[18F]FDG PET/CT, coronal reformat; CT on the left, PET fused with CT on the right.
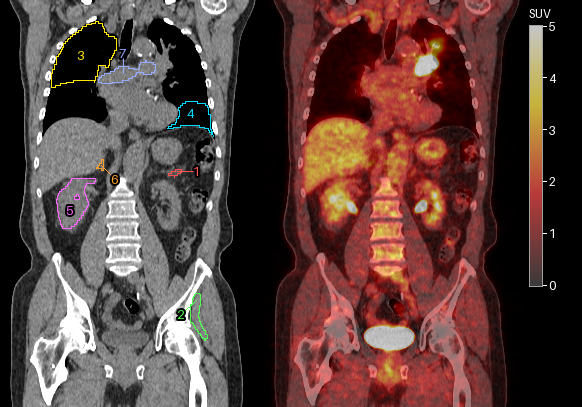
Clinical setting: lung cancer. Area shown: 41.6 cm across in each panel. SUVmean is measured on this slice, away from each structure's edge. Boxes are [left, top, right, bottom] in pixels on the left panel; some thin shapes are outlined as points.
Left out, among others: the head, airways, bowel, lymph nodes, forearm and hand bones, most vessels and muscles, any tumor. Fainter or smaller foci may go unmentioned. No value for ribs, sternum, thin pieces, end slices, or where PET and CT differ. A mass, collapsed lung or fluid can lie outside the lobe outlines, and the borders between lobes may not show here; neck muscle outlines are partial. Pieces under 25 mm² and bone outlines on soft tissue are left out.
The plane lies in the middle of the trunk.
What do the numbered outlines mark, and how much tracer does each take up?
1: pancreas
2: left gluteus minimus, SUVmean 1.1
3: right upper lobe, SUVmean 0.6, well below the liver
4: left lower lobe, SUVmean 0.5, well below the liver
5: right kidney, SUVmean 3.0, similar to the liver
6: right adrenal gland
7: pulmonary artery, SUVmean 1.8, below the liver
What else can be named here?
Left adrenal gland: [147, 167, 154, 173]
Urinary bladder: [102, 330, 147, 346]; peak above SUV 5, the top of the scale
Left kidney: [151, 180, 180, 230]; SUVmean 2.8, similar to the liver
Liver: [38, 118, 109, 190]; SUVmean 2.9
Right lower lobe: [43, 101, 106, 132]; SUVmean 0.6, well below the liver
Right middle lobe: [47, 81, 102, 106]; SUVmean 0.6, well below the liver
Left upper lobe: [147, 21, 207, 106]; SUVmean 0.8, well below the liver
Stomach: [151, 137, 181, 164]; SUVmean 2.5, similar to the liver
Myocardium: [146, 99, 177, 128]; SUVmean 1.3, below the liver
Left atrium: [110, 83, 154, 119]; SUVmean 2.0, below the liver
Right atrium: [110, 111, 125, 119]
Left ventricle: [148, 103, 164, 121]; SUVmean 1.8, below the liver
Aorta: [123, 143, 144, 177] and [133, 39, 154, 55]; SUVmean 2.2, below the liver
Left iliac artery: [146, 296, 149, 299]
Left iliac vein: [127, 272, 142, 288] and [145, 302, 153, 318]; SUVmean 2.5, similar to the liver
Right iliac vein: [101, 281, 109, 295]
Inferior vena cava: [108, 113, 128, 145]; SUVmean 1.8, below the liver
Portal and splenic vein: [165, 169, 171, 173]
Left gluteus medius: [202, 278, 221, 337]; SUVmean 1.1
Right gluteus medius: [27, 263, 55, 340]; SUVmean 0.9
Right gluteus minimus: outline 58,285 61,285 66,296 66,312 55,326 55,329 45,337 42,337 42,332 51,320 56,308 56,289; SUVmean 1.0
Left iliopsoas: outline 138,203 141,203 156,239 163,249 167,284 170,285 176,276 182,276 190,264 193,266 193,275 188,288 163,312 159,312 155,307 150,289 143,277 141,248 143,236 139,228 142,216 137,211; SUVmean 1.0
Right iliopsoas: [61, 203, 106, 303]; SUVmean 1.1
Left ilium and acetabulum: outline 198,257 210,268 210,275 203,276 191,298 186,315 189,321 189,329 173,329 170,333 164,333 161,336 161,346 156,350 155,339 159,319 189,288; SUVmean 1.0
Left inferior pubic (ischiopubic) ramus: [136, 364, 144, 378]
Right ilium and acetabulum: outline 54,253 59,253 62,275 87,306 94,350 82,350 88,339 82,337 75,329 63,329 60,323 67,316 68,300 63,283 56,271 56,264 52,260; SUVmean 1.1
Right inferior pubic (ischiopubic) ramus: [104, 366, 112, 376]
Left clavicle: [165, 0, 174, 5]
Right clavicle: [81, 0, 90, 5]
Left femur: [165, 326, 206, 406]; SUVmean 0.8
Right femur: [31, 326, 84, 404]; SUVmean 1.0
Left humerus: [200, 0, 225, 14]; SUVmean 0.8
Vertebrae (parts of five levels): [110, 178, 132, 196] and [106, 201, 137, 217] and [106, 221, 139, 239] and [106, 244, 140, 262] and [110, 266, 136, 275]; SUVmean 2.7
Right ribs: [86, 17, 95, 22] and [68, 28, 76, 33] and [57, 43, 62, 48] and [49, 56, 55, 63] and [46, 71, 50, 80] and [44, 88, 48, 95] and [39, 109, 44, 119] and [37, 133, 41, 143] and [34, 158, 37, 166] and [37, 188, 41, 196]
Left ribs: [164, 19, 172, 23] and [181, 30, 189, 33] and [195, 45, 200, 52] and [201, 62, 205, 68] and [206, 79, 210, 87] and [208, 99, 212, 108] and [211, 122, 216, 134] and [216, 146, 220, 157] and [215, 171, 217, 179] and [206, 201, 211, 207]
Increased uptake in or close to the left kidney lies at [151, 201, 161, 211], [169, 193, 171, 198] and [170, 203, 175, 209]; highest among them: peak above SUV 5, the top of the scale. On PET there is increased uptake at [66, 195, 77, 202], [73, 204, 77, 207] and [81, 201, 91, 213], in or next to the right kidney (brightest of these: peak above SUV 5, the top of the scale).
There is a focus of increased uptake in the chest, left of the midline, next to the left upper lobe and the pulmonary artery (peak above SUV 5, the top of the scale), at [151, 54, 174, 76]. There is a focus of increased uptake in the left lung field (peak SUV 4.8 in this picture), at [168, 43, 174, 48].